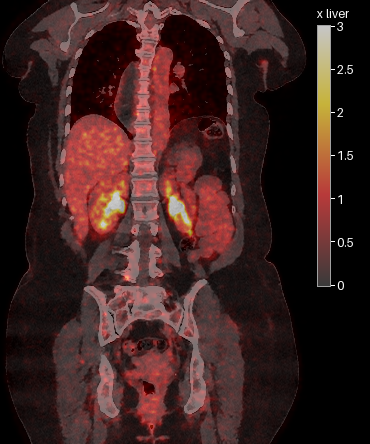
FDG PET/CT, coronal reformat; fused image.
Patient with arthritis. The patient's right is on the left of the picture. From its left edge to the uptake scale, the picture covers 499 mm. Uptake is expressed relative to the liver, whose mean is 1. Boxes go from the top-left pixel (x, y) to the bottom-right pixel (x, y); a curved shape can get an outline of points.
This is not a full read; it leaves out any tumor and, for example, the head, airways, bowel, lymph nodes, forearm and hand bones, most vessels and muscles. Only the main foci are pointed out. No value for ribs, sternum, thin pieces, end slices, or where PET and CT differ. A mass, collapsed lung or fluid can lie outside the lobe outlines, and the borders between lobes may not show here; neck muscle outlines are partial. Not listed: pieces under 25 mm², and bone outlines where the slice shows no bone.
The plane lies in the middle of the trunk.
Right adrenal gland: (125, 163) to (127, 168). Left kidney, (174, 185) to (195, 232) and (159, 173) to (175, 195), mean uptake 1.4 times the liver's. Right kidney (88, 173) to (127, 232): mean uptake 1.4 times the liver's. Liver, (63, 114) to (128, 235), mean uptake on this slice 1.0 times the whole liver's mean. Left lower lobe (169, 79) to (226, 127) and (170, 56) to (176, 70): mean uptake 0.3 times the liver's. Right lower lobe (70, 60) to (130, 138): mean uptake 0.2 times the liver's. Right middle lobe: (73, 78) to (81, 83). Left upper lobe (159, 14) to (226, 89): mean uptake 0.2 times the liver's. Right upper lobe (74, 20) to (138, 77): mean uptake 0.2 times the liver's. The pancreas is at (178, 173) to (194, 182), mean uptake 0.8 times the liver's. Stomach, (172, 141) to (202, 173), mean uptake 0.6 times the liver's. Aorta (152, 46) to (172, 152): mean uptake 0.9 times the liver's. Pulmonary artery: (176, 66) to (182, 73). Left deep back muscles at (155, 0) to (170, 7). Right deep back muscles (127, 0) to (144, 8): mean uptake 0.3 times the liver's. Left gluteus maximus, (215, 316) to (241, 442), mean uptake 0.2 times the liver's. Right gluteus maximus (56, 319) to (89, 443): mean uptake 0.2 times the liver's. Left gluteus medius (194, 286) to (219, 350): mean uptake 0.2 times the liver's. Right gluteus medius (80, 293) to (97, 345): mean uptake 0.1 times the liver's. Left psoas outline (159, 209) (177, 253) (177, 263) (175, 264) (165, 253) (164, 239) (159, 232) (161, 230): mean uptake 0.2 times the liver's. The right psoas is at (117, 205) to (130, 238). Left ilium and ischium, (179, 278) to (206, 413), mean uptake 0.3 times the liver's. The right hip bone is at (96, 355) to (118, 415), mean uptake 0.4 times the liver's. Right ilium, outline (85, 285) (94, 285) (96, 289) (104, 293) (105, 307) (111, 315) (111, 322) (113, 323) (111, 324) (113, 325) (114, 333) (117, 335) (117, 337) (107, 340) (106, 343) (101, 345) (98, 340) (100, 308) (95, 298) (83, 288), mean uptake 0.4 times the liver's. The sacrum is at (106, 295) to (183, 333), mean uptake 0.4 times the liver's. Left scapula, outline (203, 0) (226, 8) (229, 8) (236, 0) (246, 0) (235, 16) (235, 23) (238, 28) (243, 30) (243, 33) (236, 37) (233, 33) (233, 16) (227, 10) (214, 7), mean uptake 0.2 times the liver's. The right scapula is at outline (71, 3) (75, 3) (79, 11) (94, 11) (105, 5) (105, 7) (96, 10) (94, 13) (83, 14) (77, 19) (69, 30) (67, 48) (63, 50) (60, 45) (62, 41) (67, 39) (69, 26) (75, 19). Vertebrae (parts of 18 levels) (143, 0) to (157, 10) and (128, 6) to (146, 19) and (153, 6) to (171, 17) and (139, 19) to (157, 38) and (137, 39) to (157, 53) and (136, 53) to (153, 67) and (139, 68) to (148, 78) and (138, 80) to (147, 92) and (137, 94) to (148, 107) and (135, 109) to (149, 123) and (134, 124) to (150, 138) and (132, 141) to (153, 155) and (131, 158) to (155, 173) and (131, 176) to (157, 194) and (131, 200) to (157, 219) and (150, 221) to (157, 233) and (131, 224) to (138, 233) and (118, 240) to (139, 264) and (149, 244) to (161, 258) and (116, 255) to (137, 277) and (148, 259) to (163, 277) and (114, 285) to (166, 308): mean uptake 0.5 times the liver's. Right ribs: (127, 21) to (138, 27) and (85, 30) to (93, 38) and (137, 35) to (139, 39) and (75, 49) to (81, 58) and (70, 69) to (74, 75) and (67, 86) to (71, 95) and (65, 105) to (69, 114) and (65, 123) to (69, 135) and (61, 149) to (64, 163) and (59, 175) to (62, 185) and (62, 198) to (64, 204) and (70, 216) to (72, 219). Left ribs: (170, 9) to (180, 14) and (196, 20) to (208, 27) and (159, 24) to (162, 29) and (216, 35) to (222, 42) and (223, 51) to (228, 59) and (225, 68) to (230, 77) and (227, 84) to (231, 94) and (227, 103) to (231, 113) and (227, 124) to (231, 138) and (230, 156) to (235, 172) and (231, 185) to (234, 194) and (232, 206) to (234, 213).
Increased uptake in or close to the left kidney lies at (167, 188) to (169, 192), (167, 195) to (189, 224) and (188, 230) to (190, 233); highest among them: peak above 3 times the liver's mean, the top of the scale. On PET there is increased uptake at (99, 219) to (106, 228), (100, 196) to (105, 200) and (103, 191) to (124, 217), in or next to the right kidney (brightest of these: peak above 3 times the liver's mean, the top of the scale).